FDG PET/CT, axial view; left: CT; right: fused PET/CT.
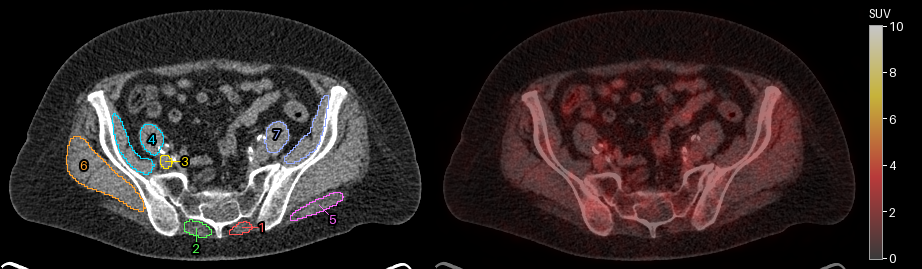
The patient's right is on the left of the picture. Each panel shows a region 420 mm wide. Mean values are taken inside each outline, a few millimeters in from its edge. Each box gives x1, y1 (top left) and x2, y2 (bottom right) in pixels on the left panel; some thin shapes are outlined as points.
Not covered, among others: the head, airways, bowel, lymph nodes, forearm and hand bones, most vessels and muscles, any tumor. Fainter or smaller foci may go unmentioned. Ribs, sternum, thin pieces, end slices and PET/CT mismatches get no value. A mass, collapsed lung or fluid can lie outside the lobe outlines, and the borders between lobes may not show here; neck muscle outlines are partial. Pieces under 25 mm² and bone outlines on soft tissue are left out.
Pelvic level.
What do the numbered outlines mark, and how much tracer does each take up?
1: left deep back muscles
2: right deep back muscles, SUVmean 0.8
3: right iliac vein
4: right psoas and iliacus, SUVmean 1.0
5: left gluteus maximus, SUVmean 0.8
6: right gluteus medius, SUVmean 1.0
7: left psoas and iliacus, SUVmean 1.1
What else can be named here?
Left iliac artery: x1=256 y1=135 x2=265 y2=143
Right iliac artery: x1=160 y1=144 x2=169 y2=152
Left iliac vein: x1=253 y1=145 x2=269 y2=161
Right gluteus maximus: outline 103,201 114,202 124,209 131,210 145,221 145,225 140,225 123,215 109,211 101,205
Left gluteus medius: outline 350,113 359,115 365,127 362,171 351,180 292,205 293,192 303,176 340,146; SUVmean 1.2
Right gluteus minimus: x1=86 y1=110 x2=100 y2=151
Left ilium: outline 337,85 346,94 337,109 334,143 297,178 279,223 268,229 261,228 258,216 269,194 276,165 292,167 300,164 317,149 326,124 330,90; SUVmean 1.6
Right ilium: outline 99,90 108,107 118,152 174,209 179,222 174,234 156,231 135,182 104,151 99,141 98,113 89,100 90,93; SUVmean 1.7
Sacrum: outline 266,165 274,167 274,174 268,179 268,189 254,211 249,217 241,215 224,225 220,237 209,223 187,217 180,206 175,205 168,195 156,191 150,183 152,176 175,172 185,176 190,195 213,190 239,195 247,188 250,173; SUVmean 1.4